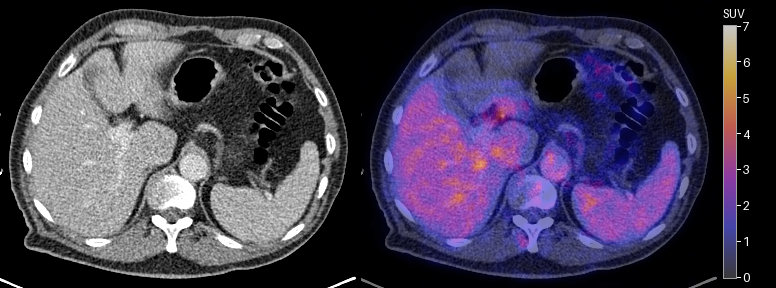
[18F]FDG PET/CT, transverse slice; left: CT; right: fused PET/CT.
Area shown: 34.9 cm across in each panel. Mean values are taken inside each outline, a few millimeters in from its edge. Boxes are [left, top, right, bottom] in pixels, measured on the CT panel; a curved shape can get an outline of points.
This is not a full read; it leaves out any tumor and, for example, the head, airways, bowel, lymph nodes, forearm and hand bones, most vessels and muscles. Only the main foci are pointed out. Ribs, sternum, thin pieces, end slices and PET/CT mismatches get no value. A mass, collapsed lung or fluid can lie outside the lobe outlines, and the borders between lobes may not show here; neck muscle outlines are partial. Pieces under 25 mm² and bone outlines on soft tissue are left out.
Abdominal level.
Right adrenal at [145, 166, 152, 176]. Gallbladder at [83, 66, 96, 101]. Liver [33, 40, 182, 236]: mean SUV 2.4. Spleen [210, 140, 319, 241]: mean SUV 2.5. Stomach with its contents, [165, 56, 224, 107], mean SUV 0.1. Aorta, [179, 154, 207, 181], mean SUV 2.5. IVC: [143, 153, 162, 165]. Portal or splenic vein [110, 122, 132, 144]: mean SUV 1.9. Left paraspinal muscles [179, 230, 232, 262]: mean SUV 0.8. Right paraspinal muscles [108, 228, 165, 258]: mean SUV 0.9. Vertebrae (parts of two levels) at [166, 176, 193, 207] and [153, 216, 165, 221] and outline 153,219 166,225 175,225 179,220 192,221 189,226 178,231 175,237 176,249 170,252 166,249 168,236 161,227 154,224. Right ribs at [59, 56, 75, 75] and [33, 106, 41, 121] and [23, 150, 30, 170] and [34, 199, 52, 219] and [85, 239, 109, 246]. Left ribs: [314, 88, 326, 104] and [327, 133, 333, 152] and [319, 177, 327, 196] and [283, 223, 304, 239] and [216, 234, 241, 247].